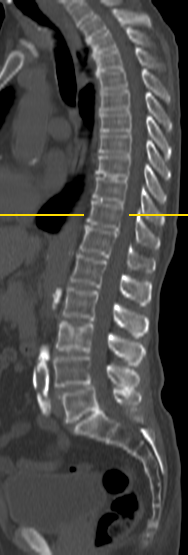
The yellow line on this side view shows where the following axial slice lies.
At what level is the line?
The line crosses the T11 vertebral body.
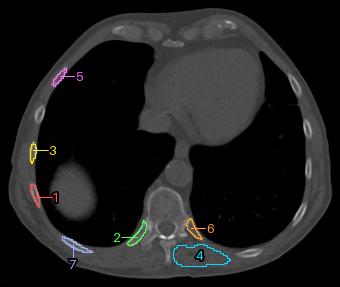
Transverse CT slice, bone window.
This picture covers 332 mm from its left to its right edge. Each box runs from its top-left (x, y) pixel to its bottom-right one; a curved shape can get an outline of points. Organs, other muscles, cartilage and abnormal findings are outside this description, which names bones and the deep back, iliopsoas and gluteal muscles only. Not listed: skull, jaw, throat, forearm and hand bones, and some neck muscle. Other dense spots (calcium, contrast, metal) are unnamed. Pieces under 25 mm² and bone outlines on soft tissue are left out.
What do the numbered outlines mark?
1: right rib 9
2: right rib 11
3: right rib 8
4: left paraspinal muscles
5: right rib 6
6: left rib 11
7: right rib 10
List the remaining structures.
Part of T10: (160, 241) to (174, 261)
T11: (140, 187) to (187, 249)
Left rib 6: (288, 74) to (301, 97)
Left rib 7: (304, 119) to (310, 138)
Left rib 8: (305, 159) to (310, 178)
Left rib 9: (291, 204) to (306, 227)
Left rib 10: (236, 248) to (261, 257)
Right rib 7: (34, 105) to (44, 124)
Right paraspinal muscles: (108, 245) to (163, 266)